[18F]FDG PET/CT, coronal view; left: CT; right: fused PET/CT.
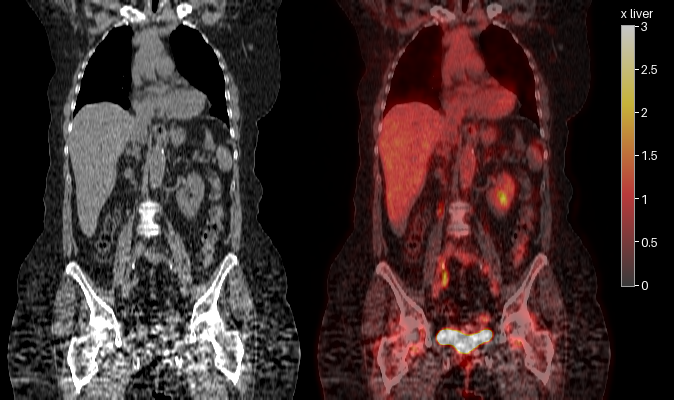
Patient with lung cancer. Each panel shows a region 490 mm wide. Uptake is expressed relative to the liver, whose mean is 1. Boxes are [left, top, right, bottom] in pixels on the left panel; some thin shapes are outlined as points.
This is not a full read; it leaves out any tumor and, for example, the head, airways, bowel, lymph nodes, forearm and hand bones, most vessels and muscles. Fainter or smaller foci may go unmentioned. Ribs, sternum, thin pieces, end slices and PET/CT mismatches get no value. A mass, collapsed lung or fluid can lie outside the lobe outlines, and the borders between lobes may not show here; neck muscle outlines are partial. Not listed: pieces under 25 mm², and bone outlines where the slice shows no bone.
The plane lies in the middle of the trunk.
| Structure | Location | Uptake |
|---|---|---|
| left adrenal gland | [175, 156, 180, 161] | - |
| right adrenal gland | [124, 144, 139, 158] | - |
| urinary bladder | [133, 328, 176, 340] | peak over 3 x liver, where the scale ends |
| left kidney | [175, 172, 204, 218] | mean uptake 1.0 times the liver's |
| liver | [70, 103, 134, 236] | mean uptake on this slice 1.1 times the whole liver's mean |
| left lower lobe | [210, 103, 227, 124] | - |
| right lower lobe | outline 94,91 96,94 118,94 119,97 127,97 127,99 129,100 129,105 127,106 127,108 124,108 124,106 120,105 119,102 110,102 109,99 102,99 101,102 83,102 80,108 78,108 77,111 74,112 74,115 74,109 79,94 93,94 | - |
| right middle lobe | [80, 75, 129, 96] | mean uptake 0.3 times the liver's |
| left upper lobe | [170, 25, 224, 102] | mean uptake 0.2 times the liver's |
| right upper lobe | [83, 25, 132, 77] | mean uptake 0.3 times the liver's |
| pancreas | [198, 159, 203, 161] | - |
| spleen | [204, 128, 232, 171] | mean uptake 0.5 times the liver's |
| stomach | [170, 128, 185, 146] | - |
| left thyroid lobe | [153, 16, 162, 21] | - |
| right thyroid lobe | [149, 12, 152, 18] | - |
| myocardium | outline 179,87 194,87 195,91 200,91 205,97 203,111 200,111 199,115 195,115 194,118 168,118 168,112 170,112 171,116 185,116 186,112 194,112 197,108 198,100 195,94 176,93 | - |
| left atrium | [148, 87, 173, 111] | mean uptake 0.7 times the liver's |
| right atrium | [133, 91, 152, 111] | mean uptake 0.7 times the liver's |
| left ventricle | [168, 94, 197, 115] | mean uptake 0.9 times the liver's |
| aorta | [137, 34, 162, 77] and [149, 144, 165, 186] | mean uptake 0.8 times the liver's |
| left iliac artery | [157, 253, 175, 271] and [176, 275, 182, 286] | - |
| right iliac artery | outline 130,256 133,256 134,259 133,268 131,268 128,272 126,283 124,284 124,286 122,286 123,278 127,274 | - |
| left common iliac vein | [144, 250, 157, 265] | - |
| left iliac vein | [180, 284, 188, 296] | - |
| right iliac vein | [122, 281, 130, 296] | - |
| right common iliac vein | [135, 244, 142, 258] | - |
| inferior vena cava | [131, 112, 153, 143] | mean uptake 0.7 times the liver's |
| portal and splenic vein | [193, 153, 197, 158] | - |
| pulmonary artery | [155, 56, 172, 74] | mean uptake 0.8 times the liver's |
| left gluteus medius | [228, 266, 251, 324] | mean uptake 0.3 times the liver's |
| right gluteus medius | [53, 278, 75, 340] | mean uptake 0.3 times the liver's |
| left gluteus minimus | [219, 284, 233, 327] | mean uptake 0.4 times the liver's |
| right gluteus minimus | [72, 284, 88, 333] | mean uptake 0.5 times the liver's |
| left iliopsoas | outline 171,228 179,237 188,256 193,284 207,281 221,262 216,280 213,281 209,290 206,290 199,299 193,299 189,287 182,283 177,274 169,243 | mean uptake 0.4 times the liver's |
| right iliopsoas | outline 127,222 130,222 131,225 128,265 123,280 114,291 111,305 106,305 94,293 92,287 89,286 87,278 89,281 93,281 97,287 101,287 102,291 111,290 113,286 113,266 119,237 122,228 | mean uptake 0.4 times the liver's |
| left ilium and acetabulum | outline 228,253 233,253 236,261 235,265 224,275 219,287 216,300 219,321 214,321 213,318 200,321 194,331 196,340 194,343 190,343 190,322 195,303 207,293 209,287 217,280 | mean uptake 0.6 times the liver's |
| left inferior pubic (ischiopubic) ramus | [173, 356, 181, 368] | - |
| right ilium and acetabulum | outline 69,262 76,262 93,293 99,297 102,303 106,303 112,309 118,325 121,346 116,346 115,334 108,330 107,327 93,327 90,324 91,309 89,308 89,303 79,281 72,277 71,274 67,274 | mean uptake 0.5 times the liver's |
| right inferior pubic (ischiopubic) ramus | [133, 359, 139, 371] | - |
| left clavicle | [177, 6, 190, 18] | - |
| right clavicle | [121, 6, 143, 21] | mean uptake 0.5 times the liver's |
| left femur | [198, 319, 243, 383] | mean uptake 0.5 times the liver's |
| right femur | [67, 325, 110, 393] | mean uptake 0.6 times the liver's |
| vertebrae (parts of three levels) | [143, 200, 156, 205] and [139, 209, 153, 227] and [144, 231, 157, 236] | - |
| right ribs | [116, 19, 126, 27] and [102, 34, 106, 40] and [89, 50, 93, 55] and [82, 62, 86, 68] and [78, 72, 82, 77] and [75, 84, 79, 93] and [71, 103, 74, 108] and [69, 122, 71, 130] and [64, 147, 67, 152] and [67, 175, 70, 180] | - |
| left ribs | [184, 22, 193, 27] and [203, 34, 207, 43] and [214, 50, 219, 55] and [220, 62, 223, 68] and [225, 75, 227, 83] and [225, 91, 229, 99] and [228, 109, 231, 118] and [231, 128, 233, 136] and [234, 150, 237, 158] and [231, 181, 234, 190] | - |
Increased uptake in or close to the urinary bladder lies at [127, 328, 181, 352]; peak over 3 x liver, where the scale ends. On PET there is increased uptake at [191, 194, 194, 199], in or next to the left kidney (peak uptake 2.2 times the liver's mean).